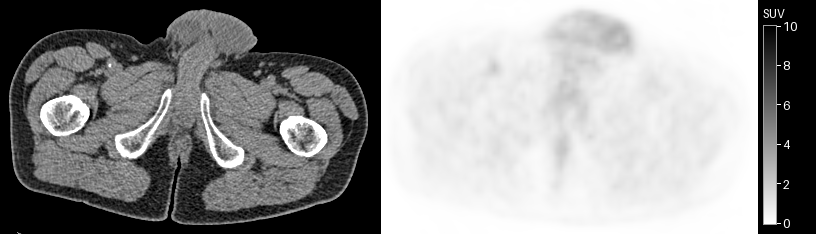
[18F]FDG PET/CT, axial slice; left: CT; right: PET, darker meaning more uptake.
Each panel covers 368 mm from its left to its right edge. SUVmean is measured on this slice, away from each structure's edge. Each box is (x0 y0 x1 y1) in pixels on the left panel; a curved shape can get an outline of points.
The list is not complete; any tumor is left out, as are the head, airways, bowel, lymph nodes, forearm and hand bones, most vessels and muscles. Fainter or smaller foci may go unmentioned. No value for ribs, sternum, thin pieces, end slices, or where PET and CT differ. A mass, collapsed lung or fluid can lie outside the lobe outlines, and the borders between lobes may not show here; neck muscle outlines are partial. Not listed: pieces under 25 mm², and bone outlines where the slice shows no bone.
Pelvis.
The left gluteus maximus is at (206 164 319 210), SUVmean about 0.7. Right gluteus maximus (35 141 148 197): SUVmean about 0.6. The left iliopsoas is at (281 101 297 116). The right iliopsoas is at (75 84 92 99). Left inferior pubic (ischiopubic) ramus and ischium, outline 201,94 208,98 209,117 214,126 243,151 242,162 236,167 223,167 210,150 200,110, SUVmean about 0.9. Right inferior pubic (ischiopubic) ramus and ischium outline 167,89 171,92 168,106 145,150 136,157 123,156 116,148 116,135 136,131 152,118: SUVmean about 0.8. Left femur (280 115 327 156): SUVmean about 0.8. Right femur, (39 95 88 136), SUVmean about 0.8.